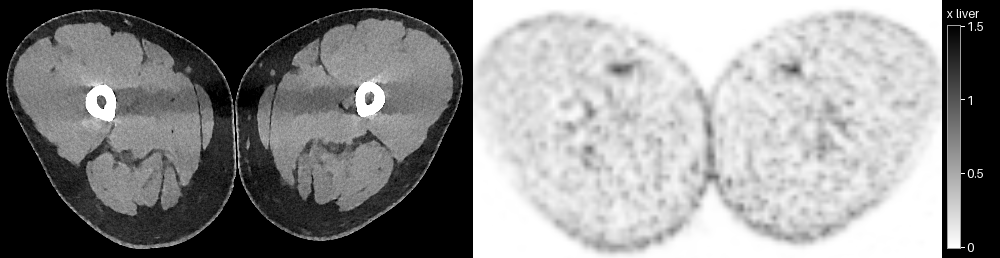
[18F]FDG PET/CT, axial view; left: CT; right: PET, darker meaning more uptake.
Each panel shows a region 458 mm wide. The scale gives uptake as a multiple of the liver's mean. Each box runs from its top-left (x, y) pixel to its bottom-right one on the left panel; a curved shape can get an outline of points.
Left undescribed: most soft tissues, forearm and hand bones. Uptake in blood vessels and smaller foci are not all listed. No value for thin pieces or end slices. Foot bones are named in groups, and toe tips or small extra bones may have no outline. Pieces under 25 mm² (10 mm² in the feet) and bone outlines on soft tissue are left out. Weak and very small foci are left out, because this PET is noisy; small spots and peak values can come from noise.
Thighs.
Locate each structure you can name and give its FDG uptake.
On this slice:
- Left femur: (356, 79) to (384, 116); mean uptake 0.3 times the liver's
- Right femur: (86, 82) to (116, 119); mean uptake 0.2 times the liver's